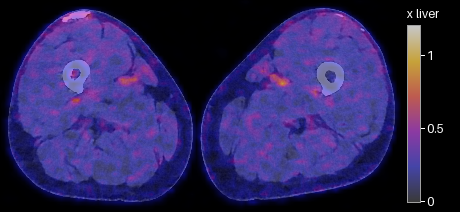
18F-FDG PET/CT, axial slice; fused image.
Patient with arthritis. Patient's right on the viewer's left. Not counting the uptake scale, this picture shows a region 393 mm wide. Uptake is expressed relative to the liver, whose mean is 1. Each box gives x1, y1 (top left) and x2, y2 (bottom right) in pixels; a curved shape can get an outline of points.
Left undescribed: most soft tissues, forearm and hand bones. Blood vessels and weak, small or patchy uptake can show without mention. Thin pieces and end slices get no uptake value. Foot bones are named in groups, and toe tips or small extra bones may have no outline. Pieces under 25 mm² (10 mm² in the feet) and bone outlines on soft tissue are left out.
The slice passes through the thighs.
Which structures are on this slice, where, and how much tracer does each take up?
On this slice:
Left femur: x1=317 y1=60 x2=344 y2=95; mean uptake 0.1 times the liver's
Right femur: x1=62 y1=59 x2=89 y2=92; mean uptake 0.2 times the liver's